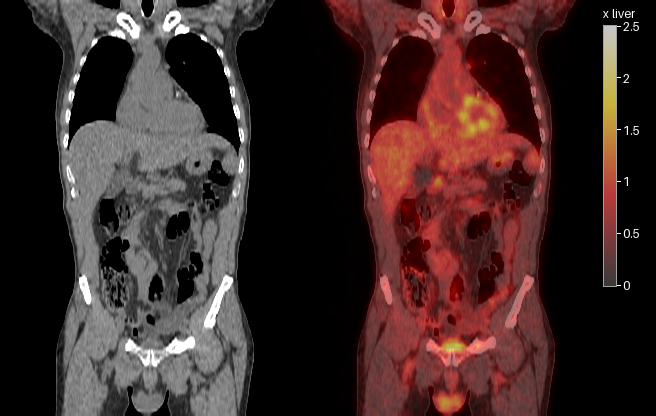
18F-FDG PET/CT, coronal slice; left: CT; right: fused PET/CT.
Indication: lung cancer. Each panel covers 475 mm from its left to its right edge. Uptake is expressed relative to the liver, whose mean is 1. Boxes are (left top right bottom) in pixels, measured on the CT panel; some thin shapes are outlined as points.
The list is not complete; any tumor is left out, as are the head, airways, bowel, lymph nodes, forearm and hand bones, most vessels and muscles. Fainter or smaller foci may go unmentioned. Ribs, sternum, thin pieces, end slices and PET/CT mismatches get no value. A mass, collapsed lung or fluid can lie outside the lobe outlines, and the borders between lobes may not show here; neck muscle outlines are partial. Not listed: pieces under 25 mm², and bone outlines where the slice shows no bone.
The plane lies in the middle of the trunk.
The urinary bladder is at (140 341 163 349), peak uptake 2.0 times the liver's mean. Gallbladder, (107 172 131 196), mean uptake 0.3 times the liver's. The liver is at (69 122 218 215), mean uptake on this slice 1.0 times the whole liver's mean. Left lower lobe, (210 113 238 149), mean uptake 0.2 times the liver's. Right lower lobe: (70 131 73 137). Right middle lobe, (70 94 117 130), mean uptake 0.3 times the liver's. Left upper lobe, (168 34 232 124), mean uptake 0.2 times the liver's. The right upper lobe is at (77 38 130 93), mean uptake 0.2 times the liver's. The pancreas is at (142 178 186 196), mean uptake 0.7 times the liver's. Spleen (223 153 236 174): mean uptake 0.8 times the liver's. The stomach is at (185 147 212 174), mean uptake 0.9 times the liver's. Left thyroid lobe at (151 6 159 21). Right thyroid lobe: (135 3 143 18). Myocardium, outline 165,100 188,100 189,103 196,103 202,113 202,121 197,130 193,130 192,133 169,133 168,130 163,130 158,124 155,113 162,113 170,127 176,128 177,131 191,131 198,121 194,109 190,108 189,105 175,105 174,108 166,108, mean uptake 1.2 times the liver's. Right atrium (116 91 147 130): mean uptake 0.9 times the liver's. Left ventricle, (157 103 197 130), mean uptake 1.2 times the liver's. Right ventricle, (146 113 165 133), mean uptake 0.8 times the liver's. The aorta is at (132 47 160 105), mean uptake 0.8 times the liver's. The left external iliac artery is at (184 319 188 324). The right external iliac artery is at (116 316 119 324). Left external iliac or femoral vein: (180 325 186 334). Right external iliac or femoral vein at (117 322 123 334). Portal and splenic vein at (124 156 131 162). The pulmonary artery is at (154 72 172 96), mean uptake 0.8 times the liver's. Left gluteus medius, (225 300 240 334), mean uptake 0.4 times the liver's. Left gluteus minimus, (218 297 230 337), mean uptake 0.4 times the liver's. The left iliopsoas is at outline 216,291 212,306 202,322 199,346 205,357 213,357 214,353 218,353 218,362 213,371 200,371 196,356 198,344 196,338 190,334 189,319 195,310 199,310 207,300 211,299, mean uptake 0.4 times the liver's. Right iliopsoas (88 300 115 362): mean uptake 0.5 times the liver's. Left pubic bone, outline 187,338 193,338 193,346 187,346 186,349 181,349 180,352 168,352 167,356 160,359 157,365 152,365 151,350 164,350 165,347 170,346 172,341 180,341 183,344, mean uptake 0.9 times the liver's. Left ilium outline 225,275 232,278 231,284 222,294 212,327 206,327 204,322 213,306: mean uptake 0.7 times the liver's. The right pubic bone is at (126 341 149 365), mean uptake 0.9 times the liver's. Right ilium: (79 275 90 302). Left clavicle (163 13 180 30): mean uptake 0.4 times the liver's. Right clavicle, (117 13 139 37), mean uptake 0.5 times the liver's. The right ribs are at (111 31 123 37) and (91 38 96 46) and (80 56 85 65) and (74 75 78 83) and (69 91 73 102) and (66 109 69 121) and (64 134 67 146) and (67 166 73 180). Left ribs at (175 28 188 37) and (200 34 205 40) and (217 50 222 55) and (224 69 229 77) and (230 88 234 96) and (234 106 239 118) and (238 128 243 143) and (239 160 243 171) and (235 185 240 193).
Increased uptake in or close to the urinary bladder lies at (147 347 154 349); peak uptake 2.0 times the liver's mean.